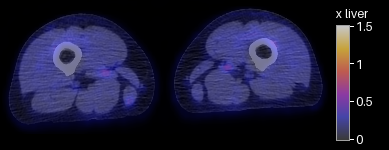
PET/CT with FDG, axial slice; PET fused with CT.
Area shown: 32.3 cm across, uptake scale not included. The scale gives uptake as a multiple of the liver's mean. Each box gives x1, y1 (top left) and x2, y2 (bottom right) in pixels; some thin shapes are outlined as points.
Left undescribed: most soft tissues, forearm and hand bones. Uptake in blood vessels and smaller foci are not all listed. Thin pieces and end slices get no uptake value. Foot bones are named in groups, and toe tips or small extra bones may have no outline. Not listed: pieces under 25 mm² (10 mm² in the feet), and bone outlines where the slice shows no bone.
Thigh level.
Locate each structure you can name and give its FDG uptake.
Anatomy and uptake:
- Left femur: x1=249 y1=37 x2=277 y2=70; mean uptake 0.1 times the liver's
- Right femur: x1=53 y1=41 x2=81 y2=75; mean uptake 0.1 times the liver's